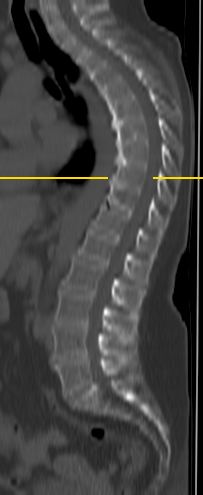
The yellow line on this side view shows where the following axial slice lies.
Level: T10.
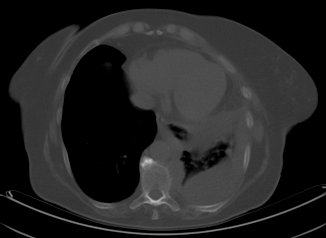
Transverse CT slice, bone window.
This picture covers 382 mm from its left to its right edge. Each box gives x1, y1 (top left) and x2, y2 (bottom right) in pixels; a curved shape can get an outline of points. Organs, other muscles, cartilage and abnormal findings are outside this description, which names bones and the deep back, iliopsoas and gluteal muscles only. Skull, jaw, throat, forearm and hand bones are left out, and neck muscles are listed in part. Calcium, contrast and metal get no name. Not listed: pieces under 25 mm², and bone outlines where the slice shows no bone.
Labeled structures:
- Part of T9: x1=152 y1=210 x2=157 y2=219
- T10 vertebra: x1=130 y1=162 x2=179 y2=210
- Left 6th rib: x1=221 y1=59 x2=233 y2=71
- Left 7th rib: x1=242 y1=87 x2=250 y2=98
- Left 8th rib: x1=246 y1=113 x2=252 y2=127
- Left 9th rib: x1=244 y1=146 x2=249 y2=168
- Left 10th rib: x1=194 y1=201 x2=226 y2=211
- Right 7th rib: x1=62 y1=77 x2=68 y2=89
- Right 9th rib: x1=63 y1=148 x2=70 y2=173
- Right 10th rib: x1=94 y1=202 x2=113 y2=208
- Left deep back muscles: x1=159 y1=207 x2=186 y2=219
- Right deep back muscles: x1=122 y1=206 x2=149 y2=216